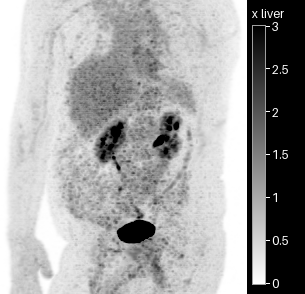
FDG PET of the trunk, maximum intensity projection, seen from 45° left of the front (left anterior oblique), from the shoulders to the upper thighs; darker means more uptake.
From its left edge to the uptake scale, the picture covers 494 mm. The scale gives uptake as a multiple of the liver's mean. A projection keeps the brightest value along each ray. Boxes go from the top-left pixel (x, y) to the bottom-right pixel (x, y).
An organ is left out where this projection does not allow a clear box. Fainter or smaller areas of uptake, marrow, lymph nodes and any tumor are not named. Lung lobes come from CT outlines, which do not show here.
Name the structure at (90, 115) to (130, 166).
Right kidney, peak over 3 x liver, where the scale ends.
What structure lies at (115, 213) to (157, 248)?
Urinary bladder, peak over 3 x liver, where the scale ends.
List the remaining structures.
Spleen: (154, 71) to (198, 114); projected value about 1.0 x the liver's mean
Left kidney: (152, 106) to (188, 163); peak over 3 x liver, where the scale ends
Liver: (67, 52) to (144, 142); projected value about 1.4 x the liver's mean